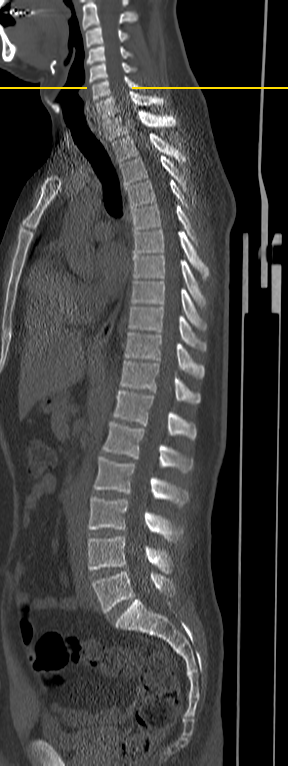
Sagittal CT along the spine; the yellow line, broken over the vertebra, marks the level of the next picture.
Level: C6.
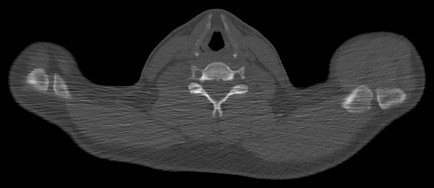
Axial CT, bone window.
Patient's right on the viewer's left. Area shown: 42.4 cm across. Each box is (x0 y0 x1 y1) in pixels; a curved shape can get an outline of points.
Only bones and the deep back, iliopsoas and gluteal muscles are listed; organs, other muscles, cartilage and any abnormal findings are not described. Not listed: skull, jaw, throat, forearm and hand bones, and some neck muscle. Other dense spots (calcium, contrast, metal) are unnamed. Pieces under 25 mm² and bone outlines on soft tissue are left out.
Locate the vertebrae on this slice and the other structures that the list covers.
[{"structure": "C6 vertebra", "location": "(189 62 244 81) and outline 197,88 204,89 215,102 224,99 231,89 242,91 247,88 247,91 229,95 219,105 221,115 217,111 212,115 214,103 209,101 207,96 189,91 189,89"}, {"structure": "part of C7", "location": "(188 83 201 88) and (234 85 247 88)"}, {"structure": "left clavicle", "location": "(340 86 372 111)"}, {"structure": "right clavicle", "location": "(53 76 70 97)"}, {"structure": "left scapula", "location": "(376 77 405 108)"}, {"structure": "right scapula", "location": "(27 69 48 92)"}, {"structure": "left deep back muscles (part)", "location": "(226 106 242 131)"}, {"structure": "right deep back muscles (part)", "location": "(182 106 205 131)"}]